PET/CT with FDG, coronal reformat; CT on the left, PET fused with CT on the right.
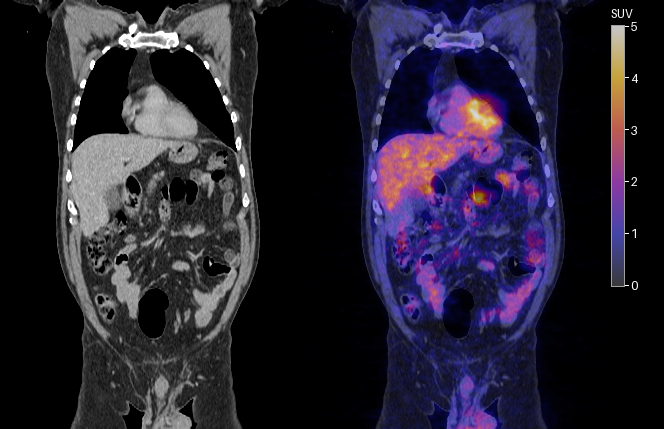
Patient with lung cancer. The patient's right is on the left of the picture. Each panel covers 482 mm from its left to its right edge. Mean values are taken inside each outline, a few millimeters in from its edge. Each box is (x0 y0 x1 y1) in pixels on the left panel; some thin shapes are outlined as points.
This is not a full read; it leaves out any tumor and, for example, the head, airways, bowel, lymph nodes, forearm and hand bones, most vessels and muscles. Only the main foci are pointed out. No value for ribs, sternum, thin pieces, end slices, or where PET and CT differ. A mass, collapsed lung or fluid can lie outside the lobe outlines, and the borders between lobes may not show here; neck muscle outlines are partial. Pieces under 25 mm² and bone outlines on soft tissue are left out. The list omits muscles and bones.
The plane lies in the front part of the trunk.
| Structure | Location | Uptake |
|---|---|---|
| gallbladder | (104 185 119 209) | SUVmean 1.4, below the liver |
| liver | (70 135 175 235) | SUVmean 2.5 |
| left lower lobe | (232 146 235 149) | - |
| right lower lobe | (72 142 78 149) | - |
| right middle lobe | (74 97 127 141) | SUVmean 0.3, well below the liver |
| left upper lobe | (150 51 234 145) | SUVmean 0.3, well below the liver |
| right upper lobe | (82 49 134 98) | SUVmean 0.3, well below the liver |
| pancreas | (147 170 163 190) | - |
| stomach | (168 142 197 162) | SUVmean 2.0, below the liver |
| myocardium | (161 101 199 140) | SUVmean 3.5, above the liver |
| right atrium | (119 97 128 121) | SUVmean 1.1, below the liver |
| left ventricle | (170 109 194 136) | SUVmean 3.6, above the liver |
| right ventricle | (133 86 170 138) | SUVmean 2.0, below the liver |
| portal and splenic vein | (125 157 130 160) | - |
Further areas of uptake in the abdomen or pelvis: (168 195 176 201); peak SUV 4.6 in this picture.